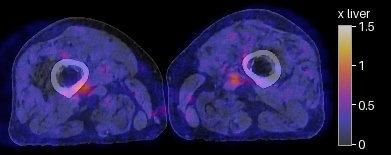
PET/CT with FDG, axial view; fused image.
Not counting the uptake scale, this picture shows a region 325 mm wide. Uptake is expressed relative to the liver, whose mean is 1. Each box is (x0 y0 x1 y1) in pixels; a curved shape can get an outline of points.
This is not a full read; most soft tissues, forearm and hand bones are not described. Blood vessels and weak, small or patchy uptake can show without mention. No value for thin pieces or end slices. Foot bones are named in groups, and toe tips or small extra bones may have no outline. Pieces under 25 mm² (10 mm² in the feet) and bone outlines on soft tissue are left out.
The slice passes through the thighs.
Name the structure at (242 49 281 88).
Left femur, about 0.1 x liver.
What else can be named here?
Right femur: (50 58 89 97); about 0.2 x liver
A focus of increased uptake lies in the right thigh, next to the right femur, at (76 83 88 91); up to 1.0 x liver. Blood vessels and other physiologic uptake can look like this, as can disease.